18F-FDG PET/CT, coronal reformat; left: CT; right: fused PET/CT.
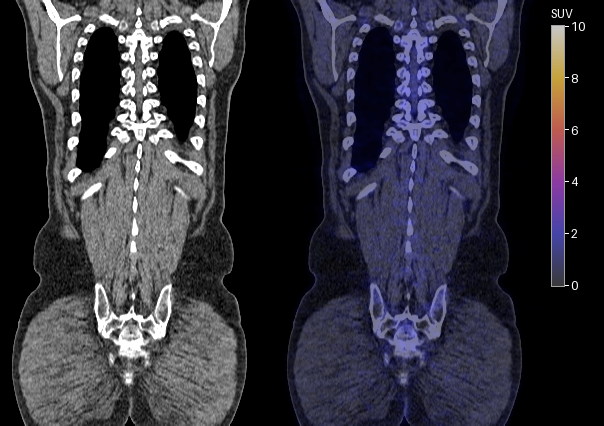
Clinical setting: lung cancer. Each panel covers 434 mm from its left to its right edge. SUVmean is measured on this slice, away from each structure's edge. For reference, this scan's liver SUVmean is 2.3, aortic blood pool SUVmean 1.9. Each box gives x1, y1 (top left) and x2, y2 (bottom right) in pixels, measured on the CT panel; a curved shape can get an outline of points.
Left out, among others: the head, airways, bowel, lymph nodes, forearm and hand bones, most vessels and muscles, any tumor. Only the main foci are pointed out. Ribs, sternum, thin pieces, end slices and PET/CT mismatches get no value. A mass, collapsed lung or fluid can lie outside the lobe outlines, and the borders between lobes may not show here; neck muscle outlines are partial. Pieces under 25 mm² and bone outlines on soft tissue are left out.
The plane lies in the back part of the trunk.
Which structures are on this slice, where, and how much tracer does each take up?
[{"structure": "lower lobe of the left lung", "location": "x1=157 y1=32 x2=196 y2=136", "uptake": "mean SUV 0.3, well below the liver"}, {"structure": "lower lobe of the right lung", "location": "x1=78 y1=60 x2=119 y2=168", "uptake": "mean SUV 0.4, well below the liver"}, {"structure": "upper lobe of the right lung", "location": "x1=81 y1=28 x2=118 y2=76", "uptake": "mean SUV 0.3, well below the liver"}, {"structure": "left paraspinal muscles", "location": "x1=135 y1=141 x2=185 y2=312 and x1=142 y1=0 x2=160 y2=33 and x1=148 y1=131 x2=153 y2=134", "uptake": "mean SUV 0.7"}, {"structure": "right paraspinal muscles", "location": "x1=83 y1=141 x2=134 y2=312 and x1=115 y1=0 x2=134 y2=33", "uptake": "mean SUV 0.7"}, {"structure": "left gluteus maximus", "location": "x1=142 y1=298 x2=232 y2=425", "uptake": "mean SUV 0.5"}, {"structure": "right gluteus maximus", "location": "x1=23 y1=293 x2=117 y2=425", "uptake": "mean SUV 0.5"}, {"structure": "left iliac bone", "location": "x1=154 y1=285 x2=171 y2=335", "uptake": "mean SUV 1.0"}, {"structure": "right iliac bone", "location": "x1=95 y1=283 x2=108 y2=326", "uptake": "mean SUV 0.9"}, {"structure": "sacrum and coccyx", "location": "x1=102 y1=306 x2=162 y2=359 and x1=123 y1=368 x2=131 y2=384 and x1=109 y1=355 x2=113 y2=363 and x1=145 y1=360 x2=147 y2=363", "uptake": "mean SUV 1.0"}, {"structure": "left scapula", "location": "outline 222,0 231,1 224,20 218,26 212,47 213,59 211,65 209,65 212,55 211,45 214,38 214,28 202,20 192,20 192,15 196,13 204,21 215,23 219,20 222,12", "uptake": "mean SUV 0.8"}, {"structure": "right scapula", "location": "outline 42,0 50,0 51,5 61,19 67,19 73,15 80,17 80,20 71,20 59,28 58,65 61,71 60,80 57,70 57,26 49,18", "uptake": "mean SUV 0.9"}, {"structure": "vertebrae (parts of 15 levels)", "location": "x1=137 y1=8 x2=141 y2=14 and x1=135 y1=19 x2=141 y2=27 and x1=120 y1=21 x2=126 y2=31 and x1=151 y1=21 x2=157 y2=29 and x1=131 y1=30 x2=146 y2=40 and x1=125 y1=38 x2=136 y2=52 and x1=140 y1=38 x2=152 y2=52 and x1=129 y1=51 x2=134 y2=63 and x1=142 y1=53 x2=148 y2=63 and x1=129 y1=71 x2=134 y2=83 and x1=142 y1=71 x2=145 y2=78 and x1=143 y1=86 x2=146 y2=95 and x1=131 y1=88 x2=134 y2=95 and x1=142 y1=99 x2=150 y2=119 and x1=128 y1=101 x2=134 y2=119 and x1=121 y1=120 x2=157 y2=140 and x1=120 y1=133 x2=128 y2=142 and x1=149 y1=135 x2=157 y2=144 and x1=137 y1=145 x2=141 y2=157 and x1=135 y1=160 x2=138 y2=172 and x1=134 y1=178 x2=136 y2=189 and x1=133 y1=197 x2=136 y2=211 and x1=132 y1=218 x2=136 y2=234 and x1=131 y1=242 x2=134 y2=250", "uptake": "mean SUV 1.4"}, {"structure": "right ribs", "location": "x1=100 y1=15 x2=116 y2=23 and x1=85 y1=24 x2=94 y2=33 and x1=118 y1=36 x2=124 y2=42 and x1=78 y1=38 x2=86 y2=46 and x1=122 y1=53 x2=127 y2=59 and x1=74 y1=53 x2=81 y2=61 and x1=122 y1=68 x2=129 y2=80 and x1=72 y1=69 x2=78 y2=82 and x1=122 y1=83 x2=129 y2=95 and x1=72 y1=90 x2=78 y2=102 and x1=120 y1=98 x2=128 y2=108 and x1=72 y1=113 x2=79 y2=125 and x1=118 y1=113 x2=127 y2=121 and x1=111 y1=128 x2=121 y2=136 and x1=68 y1=137 x2=77 y2=149 and x1=106 y1=148 x2=114 y2=157 and x1=69 y1=167 x2=80 y2=181 and x1=85 y1=184 x2=99 y2=194"}, {"structure": "left ribs", "location": "x1=160 y1=17 x2=180 y2=25 and x1=184 y1=30 x2=193 y2=37 and x1=153 y1=36 x2=160 y2=42 and x1=189 y1=41 x2=197 y2=50 and x1=150 y1=53 x2=156 y2=59 and x1=192 y1=56 x2=200 y2=67 and x1=148 y1=68 x2=153 y2=76 and x1=197 y1=75 x2=203 y2=85 and x1=147 y1=81 x2=155 y2=93 and x1=197 y1=96 x2=204 y2=106 and x1=150 y1=99 x2=158 y2=106 and x1=154 y1=113 x2=164 y2=121 and x1=195 y1=116 x2=202 y2=127 and x1=157 y1=129 x2=171 y2=138 and x1=191 y1=137 x2=200 y2=149 and outline 167,150 174,152 181,160 195,161 200,165 199,174 196,174 181,160 174,160 172,162 166,155"}]